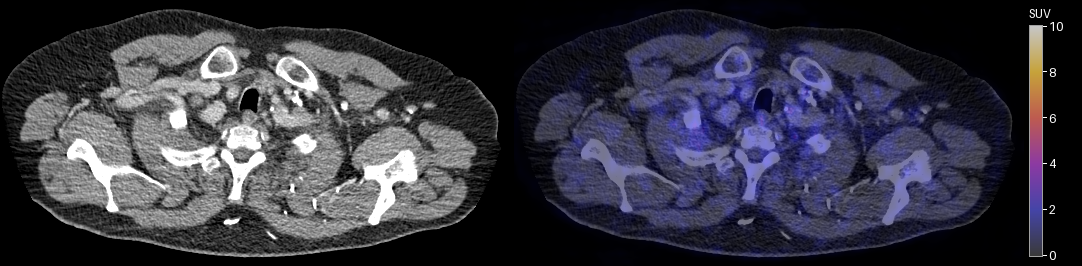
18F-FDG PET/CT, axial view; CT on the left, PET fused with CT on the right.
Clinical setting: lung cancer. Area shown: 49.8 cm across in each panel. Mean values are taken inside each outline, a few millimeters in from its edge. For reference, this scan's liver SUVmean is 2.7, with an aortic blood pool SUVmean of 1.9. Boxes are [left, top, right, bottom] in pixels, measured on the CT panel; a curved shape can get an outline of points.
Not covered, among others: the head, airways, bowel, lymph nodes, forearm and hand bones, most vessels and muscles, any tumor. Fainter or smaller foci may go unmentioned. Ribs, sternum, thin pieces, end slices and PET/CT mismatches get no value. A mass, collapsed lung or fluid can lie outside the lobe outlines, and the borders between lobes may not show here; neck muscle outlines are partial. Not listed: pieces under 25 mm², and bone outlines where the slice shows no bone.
The slice passes through the thoracic inlet.
Left thyroid lobe: [254, 76, 274, 92]. Left deep back muscles, [246, 169, 277, 202], SUVmean 1.0. The right deep back muscles are at [200, 168, 231, 197], SUVmean 0.8. Left clavicle [278, 58, 318, 91]: SUVmean 1.4. Right clavicle [199, 48, 235, 77]: SUVmean 1.2. Left scapula, [364, 150, 417, 223], SUVmean 1.2. Right scapula, outline 76,138 89,142 106,163 135,168 155,177 160,183 164,182 165,186 133,172 116,174 110,180 110,189 117,209 109,210 107,192 94,177 89,164 82,158 71,159 67,155, SUVmean 0.8. Vertebrae (parts of two levels) [228, 124, 260, 148] and [221, 151, 230, 154] and outline 221,154 231,155 234,162 240,165 247,163 254,155 262,154 265,157 243,177 237,199 231,197 234,174 and [203, 158, 219, 171]: SUVmean 1.5. The right ribs are at [171, 112, 187, 128] and [163, 146, 218, 165]. The left rib is at [292, 135, 314, 153].